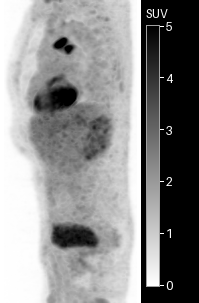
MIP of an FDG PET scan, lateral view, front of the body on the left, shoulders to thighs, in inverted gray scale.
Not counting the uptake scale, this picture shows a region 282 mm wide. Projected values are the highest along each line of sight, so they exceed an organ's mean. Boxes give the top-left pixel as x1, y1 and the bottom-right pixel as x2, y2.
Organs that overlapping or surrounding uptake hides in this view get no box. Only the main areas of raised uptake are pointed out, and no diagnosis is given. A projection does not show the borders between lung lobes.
| Structure | Location | Uptake |
|---|---|---|
| heart | x1=26 y1=64 x2=81 y2=117 | peak above SUV 5, the top of the scale |
| liver | x1=25 y1=102 x2=105 y2=180 | projected value about SUV 2.5 |
| urinary bladder | x1=50 y1=223 x2=98 y2=255 | peak above SUV 5, the top of the scale |
| kidney region | x1=79 y1=109 x2=113 y2=164 | peak SUV 4.4 in this picture |
There is a focus of increased uptake at the level of the chest (peak above SUV 5, the top of the scale), at x1=52 y1=37 x2=74 y2=54.